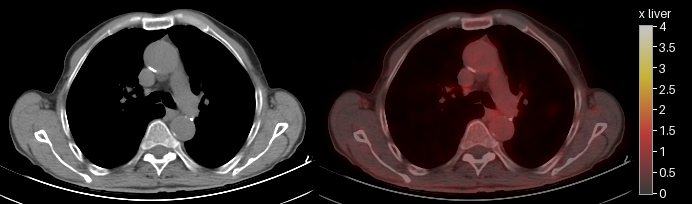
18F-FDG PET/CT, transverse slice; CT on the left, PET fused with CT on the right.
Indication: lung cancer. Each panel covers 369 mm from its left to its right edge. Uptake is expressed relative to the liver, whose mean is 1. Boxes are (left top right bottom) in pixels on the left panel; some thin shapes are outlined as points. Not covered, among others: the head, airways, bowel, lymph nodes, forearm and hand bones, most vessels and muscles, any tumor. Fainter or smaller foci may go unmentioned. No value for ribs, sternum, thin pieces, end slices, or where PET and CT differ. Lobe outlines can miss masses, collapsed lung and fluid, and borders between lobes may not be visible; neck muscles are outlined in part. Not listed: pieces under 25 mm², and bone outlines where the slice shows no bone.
Chest.
Structures:
Left lower lobe: (185 142 199 161)
Right lower lobe: (80 104 164 167); mean uptake 0.2 times the liver's
Left upper lobe: (168 26 255 167); mean uptake 0.2 times the liver's
Right upper lobe: (66 28 165 148); mean uptake 0.2 times the liver's
Aorta: (144 41 178 72) and (170 115 195 140); mean uptake 0.7 times the liver's
Pulmonary artery: (172 73 195 113); mean uptake 0.7 times the liver's
Left deep back muscles: (163 164 190 179); mean uptake 0.3 times the liver's
Right deep back muscles: (131 164 155 180); mean uptake 0.3 times the liver's
Left scapula: outline 278,123 285,123 287,126 280,134 271,141 269,146 263,153 238,172 233,174 234,169 242,167 249,159 256,157 268,146 275,127
Right scapula: outline 40,130 45,132 55,153 66,164 78,172 87,175 90,181 87,181 79,173 61,162 48,143 36,138 35,133
Sternum: (143 17 173 29)
Vertebrae (parts of two levels): (143 121 174 148) and (164 153 173 157) and outline 174,155 174,159 169,161 159,173 149,161 143,159 146,156 160,160; mean uptake 0.7 times the liver's
Right ribs: (68 52 87 86) and (61 111 68 134) and (70 144 81 160) and (130 146 144 164) and (92 165 108 174)
Left ribs: (205 28 244 66) and (256 92 261 110) and (248 123 258 143) and (175 145 196 169) and (217 157 238 173)